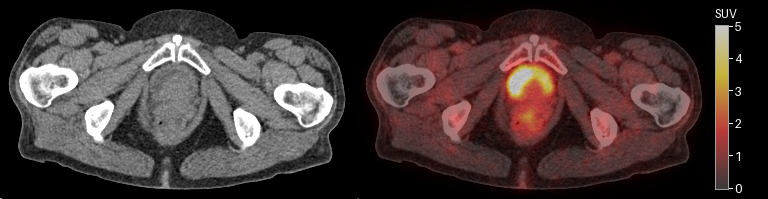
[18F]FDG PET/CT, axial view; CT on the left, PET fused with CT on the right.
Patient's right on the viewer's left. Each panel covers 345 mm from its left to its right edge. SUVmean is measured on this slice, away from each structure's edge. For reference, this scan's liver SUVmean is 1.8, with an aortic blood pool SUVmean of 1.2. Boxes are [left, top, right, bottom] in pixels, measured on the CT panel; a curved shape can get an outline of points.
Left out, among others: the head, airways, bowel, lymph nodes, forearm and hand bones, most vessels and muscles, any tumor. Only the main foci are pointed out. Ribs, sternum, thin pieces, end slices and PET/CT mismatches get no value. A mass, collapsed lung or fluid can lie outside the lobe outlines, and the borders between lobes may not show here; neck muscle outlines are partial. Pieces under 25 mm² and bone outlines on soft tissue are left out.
Pelvis.
Urinary bladder [151, 64, 195, 96]: peak above SUV 5, the top of the scale. Left gluteus maximus, [185, 131, 313, 178], SUVmean 0.5. Right gluteus maximus, [31, 111, 149, 175], SUVmean 0.5. Left iliopsoas [264, 62, 292, 79]: SUVmean 0.9. Right iliopsoas, [67, 48, 90, 67], SUVmean 0.9. Left ischium [234, 108, 260, 149]: SUVmean 1.1. The left pubic bone is at [177, 44, 209, 73], SUVmean 1.2. Right ischium [85, 100, 113, 139]: SUVmean 1.1. Right pubic bone [142, 42, 173, 70]: SUVmean 1.2. Left femur [273, 83, 332, 126]: SUVmean 0.4. Right femur, [19, 64, 78, 106], SUVmean 0.3.
Increased uptake in or close to the urinary bladder lies at [152, 68, 177, 94] and [184, 75, 189, 86]; highest among them: peak above SUV 5, the top of the scale.